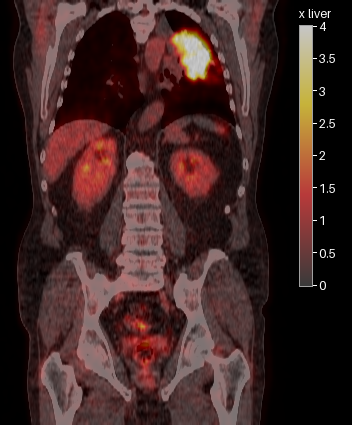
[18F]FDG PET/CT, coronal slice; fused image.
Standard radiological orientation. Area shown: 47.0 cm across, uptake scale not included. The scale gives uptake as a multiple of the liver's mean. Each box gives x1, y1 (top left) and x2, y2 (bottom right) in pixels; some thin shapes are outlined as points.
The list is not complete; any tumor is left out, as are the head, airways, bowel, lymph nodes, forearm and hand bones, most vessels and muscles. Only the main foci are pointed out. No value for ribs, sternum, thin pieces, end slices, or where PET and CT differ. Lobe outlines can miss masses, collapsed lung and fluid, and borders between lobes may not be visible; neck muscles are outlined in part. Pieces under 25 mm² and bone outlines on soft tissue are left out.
The plane lies in the back part of the trunk.
Left kidney x1=169 y1=147 x2=217 y2=196: about 1.2 x liver. Right kidney, x1=72 y1=137 x2=116 y2=208, about 1.4 x liver. The liver is at x1=44 y1=119 x2=108 y2=183, here 1.0 times the whole liver's mean. The lower lobe of the left lung is at x1=162 y1=78 x2=234 y2=127 and x1=172 y1=78 x2=175 y2=86, about 0.2 x liver. The lower lobe of the right lung is at x1=55 y1=62 x2=142 y2=130, about 0.3 x liver. The upper lobe of the left lung is at x1=166 y1=12 x2=196 y2=27. Upper lobe of the right lung, x1=69 y1=12 x2=136 y2=80, about 0.2 x liver. Spleen, x1=165 y1=116 x2=224 y2=143, about 0.6 x liver. The aorta is at x1=145 y1=22 x2=171 y2=71 and x1=138 y1=100 x2=164 y2=130, about 0.7 x liver. The portal or splenic vein is at x1=195 y1=134 x2=197 y2=140. Pulmonary artery: x1=162 y1=56 x2=175 y2=68. Right paraspinal muscles at x1=127 y1=0 x2=134 y2=2. The left gluteus medius is at x1=208 y1=262 x2=251 y2=346, about 0.3 x liver. Right gluteus medius x1=39 y1=259 x2=76 y2=355: about 0.3 x liver. Left gluteus minimus outline 207,303 213,312 219,330 228,341 227,349 223,349 222,346 216,343 206,315: about 0.3 x liver. Right gluteus minimus: outline 78,303 81,303 82,306 82,324 76,346 74,349 70,349 69,352 58,352 64,346 72,330. Left psoas muscle x1=160 y1=187 x2=184 y2=255: about 0.3 x liver. The left iliopsoas muscle is at x1=187 y1=266 x2=196 y2=274. The right psoas muscle is at x1=101 y1=187 x2=121 y2=252, about 0.2 x liver. Left iliac bone, acetabulum and ischium, outline 210,250 221,250 226,256 226,258 219,258 218,261 214,261 213,265 210,266 199,294 202,315 213,341 213,346 209,352 206,350 203,365 180,377 167,399 162,399 162,387 165,384 169,384 176,377 181,344 188,324 186,312 180,305 177,305 180,287 184,280 184,275 188,281 196,281 203,274, about 0.3 x liver. The right iliac bone, acetabulum and ischium are at outline 67,253 80,253 88,278 98,275 99,293 104,305 99,312 97,324 106,341 116,380 119,381 122,387 127,387 127,390 130,391 129,399 125,399 107,377 103,377 102,374 98,374 97,371 89,368 86,365 86,359 81,358 79,355 78,344 83,327 85,300 80,278 75,271 73,262 66,258, about 0.4 x liver. The sacrum is at x1=99 y1=275 x2=163 y2=305 and x1=173 y1=275 x2=183 y2=299, about 0.6 x liver. Left femur x1=196 y1=344 x2=248 y2=424: about 0.2 x liver. Right femur x1=41 y1=353 x2=81 y2=424 and x1=78 y1=356 x2=88 y2=368: about 0.2 x liver. Left scapula, outline 209,0 217,0 218,3 221,0 237,0 240,3 237,30 239,36 243,37 248,66 248,111 246,115 243,115 242,111 244,87 233,31 229,21 226,21 221,15 217,15 216,11 209,11, about 0.3 x liver. The right scapula is at outline 81,0 85,6 84,15 79,15 78,18 73,18 72,21 67,21 59,37 55,65 47,87 47,115 43,121 41,115 42,78 45,71 46,56 49,47 53,46 56,36 56,9 59,3 69,3 70,6 74,6 75,3 80,3, about 0.4 x liver. Vertebrae (parts of 9 levels) x1=137 y1=0 x2=151 y2=5 and x1=118 y1=0 x2=139 y2=11 and outline 162,0 169,0 169,2 166,3 164,8 159,8 158,11 153,12 153,24 150,24 149,21 134,21 135,16 149,16 148,6 156,6 and x1=135 y1=25 x2=151 y2=40 and x1=130 y1=153 x2=147 y2=161 and x1=126 y1=162 x2=157 y2=183 and x1=124 y1=187 x2=160 y2=205 and x1=123 y1=209 x2=161 y2=227 and x1=121 y1=231 x2=161 y2=252 and x1=116 y1=253 x2=164 y2=271: about 0.5 x liver. Right ribs at x1=97 y1=9 x2=110 y2=18 and x1=76 y1=31 x2=82 y2=40 and x1=68 y1=50 x2=73 y2=61 and x1=64 y1=69 x2=69 y2=74 and x1=61 y1=81 x2=66 y2=90 and x1=57 y1=97 x2=61 y2=108 and x1=49 y1=122 x2=54 y2=133 and x1=40 y1=150 x2=44 y2=161 and x1=42 y1=181 x2=46 y2=190 and x1=52 y1=206 x2=55 y2=215. Left ribs: outline 170,3 177,3 178,6 188,6 188,8 192,9 192,11 195,12 195,15 198,16 199,21 190,18 189,15 185,15 184,11 178,11 177,8 167,8 and x1=211 y1=34 x2=217 y2=46 and x1=218 y1=53 x2=224 y2=61 and x1=224 y1=69 x2=228 y2=77 and x1=227 y1=84 x2=231 y2=93 and x1=230 y1=100 x2=234 y2=111 and x1=236 y1=125 x2=241 y2=136 and x1=243 y1=159 x2=247 y2=171 and x1=238 y1=187 x2=243 y2=196 and x1=225 y1=206 x2=229 y2=211.
Increased uptake in or close to the right kidney lies at x1=84 y1=166 x2=88 y2=171, x1=98 y1=144 x2=99 y2=149 and x1=103 y1=159 x2=107 y2=161; brightest of these: up to 2.4 x liver.
An area of increased uptake lies in the chest, left of the midline, covering x1=170 y1=28 x2=216 y2=80; peak above the display maximum of 4 x liver.